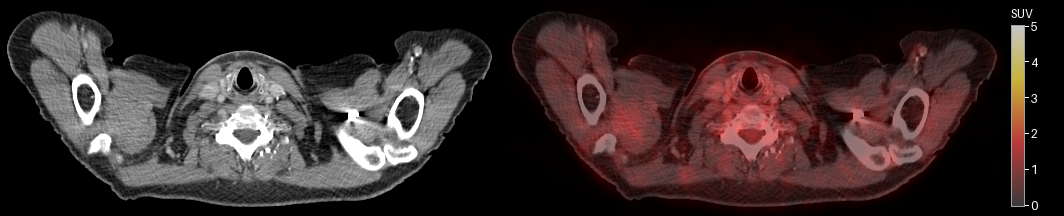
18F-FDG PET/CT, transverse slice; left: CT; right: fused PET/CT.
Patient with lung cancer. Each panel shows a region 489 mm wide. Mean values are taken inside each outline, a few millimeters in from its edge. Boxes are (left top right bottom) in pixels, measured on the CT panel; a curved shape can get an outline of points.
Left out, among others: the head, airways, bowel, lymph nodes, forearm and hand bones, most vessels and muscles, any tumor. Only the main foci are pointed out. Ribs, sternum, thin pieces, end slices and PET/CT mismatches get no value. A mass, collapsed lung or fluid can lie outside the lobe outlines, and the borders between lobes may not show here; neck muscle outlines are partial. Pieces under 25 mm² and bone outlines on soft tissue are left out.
Lower neck.
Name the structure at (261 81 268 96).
Left lobe of the thyroid.
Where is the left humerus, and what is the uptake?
At (382 88 422 143); mean SUV 0.5.
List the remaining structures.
Right humerus: (73 75 100 125); mean SUV 0.4
Left clavicle: (336 127 385 169); mean SUV 0.7
Left scapula: (382 140 416 165); mean SUV 0.6
Left paraspinal muscles (part): (254 154 283 176); mean SUV 0.9
Right lobe of the thyroid: (220 79 226 94)
Right scapula: (88 134 110 154)
Vertebrae (parts of two levels): (242 106 252 108) and outline 231,114 242,117 258,114 264,119 266,117 268,122 284,123 289,128 273,130 270,139 254,148 245,161 233,145 216,139 218,130 202,127 204,123 229,119; mean SUV 1.4
Right paraspinal muscles (part): (202 146 237 173); mean SUV 0.8